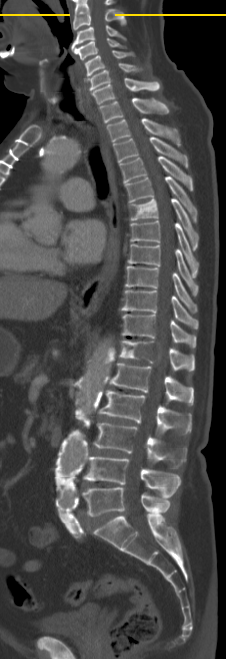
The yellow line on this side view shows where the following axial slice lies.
The line runs through the body of C2.
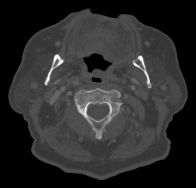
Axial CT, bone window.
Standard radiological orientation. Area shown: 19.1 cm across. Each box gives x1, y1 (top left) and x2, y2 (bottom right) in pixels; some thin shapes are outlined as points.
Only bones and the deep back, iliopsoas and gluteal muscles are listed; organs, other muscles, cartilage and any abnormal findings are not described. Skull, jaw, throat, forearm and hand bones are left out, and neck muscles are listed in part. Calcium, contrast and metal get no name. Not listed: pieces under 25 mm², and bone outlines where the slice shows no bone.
[{"structure": "C2 vertebra", "location": "x1=74 y1=89 x2=122 y2=138"}]